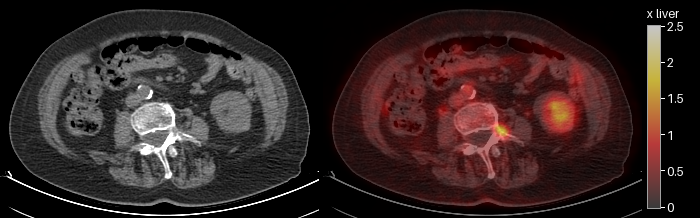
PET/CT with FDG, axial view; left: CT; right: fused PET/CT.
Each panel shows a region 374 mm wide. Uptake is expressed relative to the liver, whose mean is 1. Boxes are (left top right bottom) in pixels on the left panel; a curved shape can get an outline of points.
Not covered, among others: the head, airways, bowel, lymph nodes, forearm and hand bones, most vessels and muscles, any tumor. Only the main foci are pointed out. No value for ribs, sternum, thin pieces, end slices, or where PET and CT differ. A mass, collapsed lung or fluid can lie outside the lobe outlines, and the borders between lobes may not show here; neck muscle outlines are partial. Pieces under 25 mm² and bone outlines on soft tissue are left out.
The slice passes through the abdomen.
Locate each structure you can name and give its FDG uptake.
Left kidney, (209 90 251 132), about 1.1 x liver. Aorta: (136 84 152 98). IVC at (126 93 141 106). The left paraspinal muscles are at (172 150 213 187), about 0.3 x liver. Right paraspinal muscles, (111 158 160 187), about 0.3 x liver. Left psoas muscle, (186 112 207 140), about 0.3 x liver. The right psoas muscle is at (115 113 131 146), about 0.4 x liver. The vertebra is at outline 151,103 162,103 171,109 174,117 171,132 174,135 182,133 198,142 175,139 165,148 164,154 170,171 167,178 158,155 153,151 140,154 140,148 144,144 161,147 171,132 168,129 156,129 139,134 131,123 134,112, about 0.7 x liver.